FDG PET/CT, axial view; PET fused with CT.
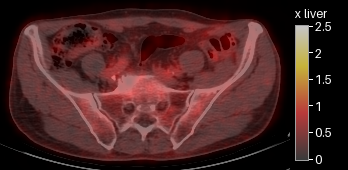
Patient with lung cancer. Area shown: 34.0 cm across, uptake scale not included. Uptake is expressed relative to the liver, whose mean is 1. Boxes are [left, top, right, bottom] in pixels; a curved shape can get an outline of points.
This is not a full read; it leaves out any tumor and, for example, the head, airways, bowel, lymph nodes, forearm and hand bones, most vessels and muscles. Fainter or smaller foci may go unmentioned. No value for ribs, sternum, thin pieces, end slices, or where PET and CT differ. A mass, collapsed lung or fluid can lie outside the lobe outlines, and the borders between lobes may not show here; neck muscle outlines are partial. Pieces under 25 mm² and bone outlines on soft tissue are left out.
The slice passes through the pelvis.
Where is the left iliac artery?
At [168, 67, 181, 75].
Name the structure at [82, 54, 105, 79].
Right psoas, mean uptake 0.2 times the liver's.
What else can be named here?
Left gluteus medius: outline 264,46 271,52 273,70 269,86 262,97 251,106 203,122 217,102 255,71; mean uptake 0.3 times the liver's
Right iliac artery: [114, 57, 126, 68]
Left iliacus: outline 242,47 244,52 241,62 226,79 209,87 198,87 194,84 197,77 212,71 219,64 235,62; mean uptake 0.4 times the liver's
Right ilium: outline 31,25 36,27 42,61 50,75 72,92 91,94 96,108 112,124 115,140 110,149 97,141 75,106 36,64 31,40 24,33; mean uptake 0.5 times the liver's
Right iliacus: outline 46,56 53,70 75,74 89,82 92,89 75,91 63,86 48,69; mean uptake 0.2 times the liver's
Left psoas: [178, 52, 203, 74]; mean uptake 0.4 times the liver's
Right iliac vein: [103, 68, 116, 81]
Left iliac vein: [153, 67, 177, 85]
Right deep back muscles: [117, 131, 139, 151]; mean uptake 0.3 times the liver's
Sacrum: [94, 75, 191, 140]; mean uptake 0.6 times the liver's
Left ilium: outline 251,22 258,24 261,32 255,40 249,65 212,102 192,133 173,148 172,133 189,107 192,92 221,85 239,68; mean uptake 0.6 times the liver's
Right gluteus minimus: [27, 43, 41, 77]
Left gluteus maximus: [185, 115, 247, 149]; mean uptake 0.3 times the liver's
Left deep back muscles: [148, 132, 168, 151]; mean uptake 0.3 times the liver's
Right gluteus medius: outline 20,59 24,59 41,82 77,113 82,125 74,125 45,113 29,101 18,72; mean uptake 0.3 times the liver's
Right gluteus maximus: [42, 118, 95, 149]; mean uptake 0.2 times the liver's